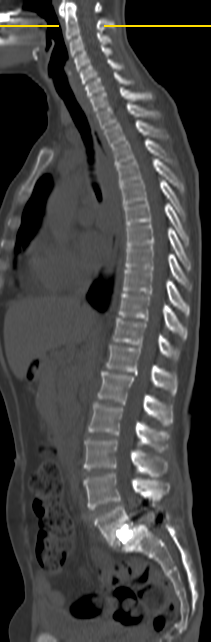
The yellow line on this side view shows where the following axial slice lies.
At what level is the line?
Level: C2.
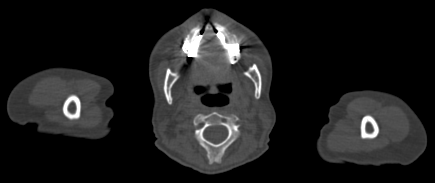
Axial CT, bone window.
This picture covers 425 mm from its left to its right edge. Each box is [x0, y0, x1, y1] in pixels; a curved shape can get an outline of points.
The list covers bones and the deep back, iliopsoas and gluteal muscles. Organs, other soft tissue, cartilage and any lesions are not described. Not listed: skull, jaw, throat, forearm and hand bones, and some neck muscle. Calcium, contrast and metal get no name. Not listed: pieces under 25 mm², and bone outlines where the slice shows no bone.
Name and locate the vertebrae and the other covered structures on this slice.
| Structure | Location |
|---|---|
| C2 vertebra | [193, 112, 239, 162] |
| left humerus | [360, 114, 378, 138] |
| right humerus | [62, 94, 80, 119] |